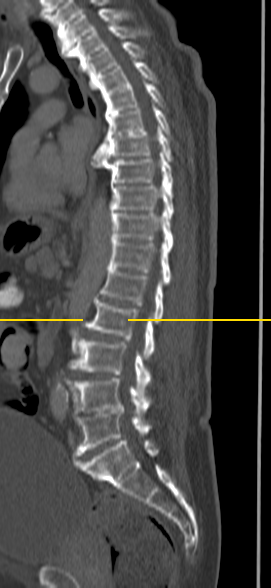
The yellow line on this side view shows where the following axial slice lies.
The line crosses the L2 vertebral body.
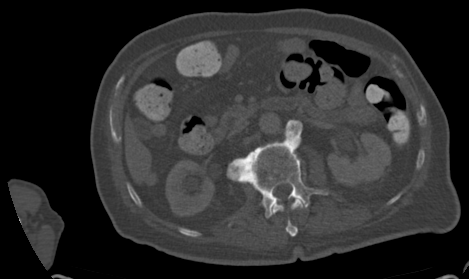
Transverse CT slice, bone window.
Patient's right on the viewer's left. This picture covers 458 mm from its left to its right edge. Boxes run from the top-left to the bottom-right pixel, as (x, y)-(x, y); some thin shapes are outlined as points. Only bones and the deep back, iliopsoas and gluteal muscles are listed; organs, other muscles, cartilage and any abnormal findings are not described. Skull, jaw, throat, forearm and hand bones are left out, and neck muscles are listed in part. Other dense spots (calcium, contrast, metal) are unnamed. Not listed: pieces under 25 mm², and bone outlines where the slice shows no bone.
| Structure | Location |
|---|---|
| part of L1 | (286, 222)-(296, 235) and (272, 203)-(282, 212) and (292, 199)-(302, 207) |
| L2 vertebra | (241, 137)-(328, 216) |
| left 10th rib | (417, 105)-(425, 124) |
| left 11th rib | (417, 149)-(424, 167) |
| left 12th rib | (388, 194)-(400, 202) |
| right 10th rib | (109, 108)-(120, 141) |
| right 11th rib | (127, 183)-(140, 205) |
| right 12th rib | (178, 228)-(197, 235) |
| left deep back muscles | (298, 197)-(362, 235) |
| right deep back muscles | (221, 216)-(285, 245) |
| left psoas | (309, 154)-(325, 182) |
| right psoas | (244, 186)-(254, 199) |